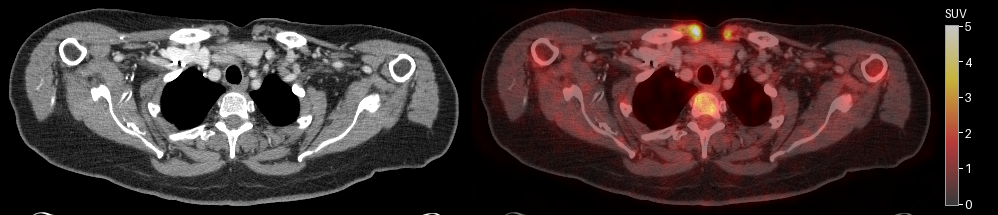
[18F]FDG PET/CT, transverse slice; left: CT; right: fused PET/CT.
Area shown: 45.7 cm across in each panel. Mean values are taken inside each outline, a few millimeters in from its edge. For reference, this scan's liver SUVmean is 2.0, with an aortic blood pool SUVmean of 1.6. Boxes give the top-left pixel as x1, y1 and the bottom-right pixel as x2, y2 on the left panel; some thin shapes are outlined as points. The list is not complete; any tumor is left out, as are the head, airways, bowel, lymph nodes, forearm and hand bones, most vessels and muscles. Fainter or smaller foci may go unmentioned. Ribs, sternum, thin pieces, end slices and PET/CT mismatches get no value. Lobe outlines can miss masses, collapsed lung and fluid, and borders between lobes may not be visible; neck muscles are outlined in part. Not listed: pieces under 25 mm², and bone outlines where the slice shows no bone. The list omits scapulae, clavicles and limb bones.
Level of the thoracic inlet.
Outlined structures:
- Left upper lobe: x1=251 y1=75 x2=299 y2=126; SUVmean 0.5, well below the liver
- Right upper lobe: x1=160 y1=67 x2=223 y2=129; SUVmean 0.5, well below the liver
- Left deep back muscles: x1=238 y1=133 x2=267 y2=155; SUVmean 0.7
- Right deep back muscles: x1=200 y1=133 x2=228 y2=157; SUVmean 0.9
- Vertebrae (parts of two levels): x1=220 y1=93 x2=247 y2=117 and x1=217 y1=122 x2=225 y2=126 and x1=217 y1=124 x2=251 y2=157 and x1=201 y1=130 x2=214 y2=140; SUVmean 2.6
- Right ribs: x1=164 y1=67 x2=182 y2=80 and x1=147 y1=102 x2=157 y2=115 and x1=169 y1=124 x2=207 y2=140
- Left ribs: x1=292 y1=84 x2=305 y2=95 and x1=249 y1=102 x2=253 y2=110 and x1=300 y1=116 x2=311 y2=127
Focal uptake in the lower neck or upper chest, near the midline, at x1=215 y1=24 x2=229 y2=39: peak above SUV 5, the top of the scale.